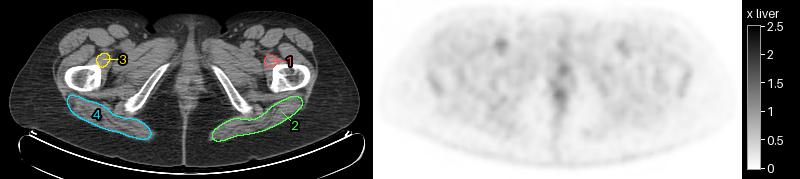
PET/CT with FDG, axial view; CT on the left, PET in inverted gray scale on the right.
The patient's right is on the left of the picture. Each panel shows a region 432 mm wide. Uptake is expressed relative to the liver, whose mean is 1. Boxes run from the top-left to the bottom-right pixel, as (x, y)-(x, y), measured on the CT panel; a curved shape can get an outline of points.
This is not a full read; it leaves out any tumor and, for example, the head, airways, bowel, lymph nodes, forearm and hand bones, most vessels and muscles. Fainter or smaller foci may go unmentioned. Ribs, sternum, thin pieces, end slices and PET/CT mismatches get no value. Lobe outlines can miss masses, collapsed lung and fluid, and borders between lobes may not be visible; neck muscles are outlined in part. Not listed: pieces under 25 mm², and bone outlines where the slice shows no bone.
The slice passes through the pelvis.
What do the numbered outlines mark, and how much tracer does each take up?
1: left iliopsoas
2: left gluteus maximus, mean uptake 0.3 times the liver's
3: right iliopsoas
4: right gluteus maximus, mean uptake 0.3 times the liver's
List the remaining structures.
Left inferior pubic (ischiopubic) ramus and ischium: outline (211, 66) (218, 68) (226, 76) (250, 107) (248, 113) (243, 114) (235, 108); mean uptake 0.4 times the liver's
Right inferior pubic (ischiopubic) ramus and ischium: outline (166, 64) (167, 67) (141, 106) (128, 112) (125, 109) (128, 99) (140, 90) (158, 68); mean uptake 0.4 times the liver's
Left femur: (272, 64)-(310, 91); mean uptake 0.3 times the liver's
Right femur: (65, 64)-(101, 91); mean uptake 0.4 times the liver's